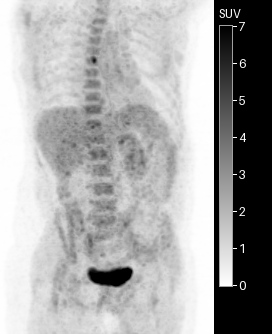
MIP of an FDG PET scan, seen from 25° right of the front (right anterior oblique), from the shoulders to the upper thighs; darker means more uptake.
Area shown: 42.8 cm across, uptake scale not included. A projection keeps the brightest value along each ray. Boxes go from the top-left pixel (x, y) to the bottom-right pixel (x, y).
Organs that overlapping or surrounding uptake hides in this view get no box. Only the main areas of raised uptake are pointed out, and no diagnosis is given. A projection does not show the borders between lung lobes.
From top to bottom:
Spleen: (113, 102) to (171, 148); projected value about SUV 2.5
Liver: (34, 106) to (143, 174); projected value about SUV 2.6
Left kidney: (114, 129) to (152, 186); peak SUV 4.8 in this picture
Right kidney: (47, 134) to (86, 186); peak SUV 4.3 in this picture
Urinary bladder: (85, 264) to (134, 289); peak over SUV 7, where the scale ends
A focus of increased uptake lies in the chest, right of the midline, at (90, 55) to (98, 64); peak SUV 6.6 in this picture.